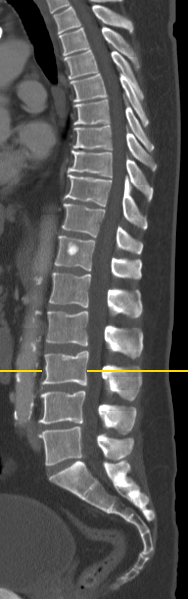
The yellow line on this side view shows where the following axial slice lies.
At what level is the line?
The line crosses the L3 vertebral body.
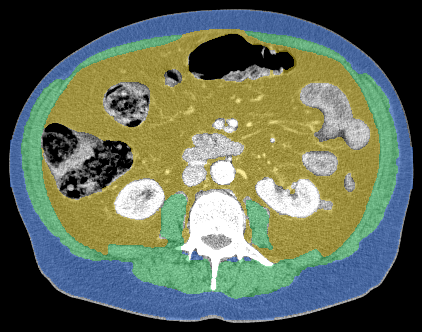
Axial CT, soft-tissue window, with three tissues tinted.
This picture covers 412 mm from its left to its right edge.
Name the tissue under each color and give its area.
Green: skeletal muscle, 165 cm²
Blue: subcutaneous fat, 227 cm²
Yellow: visceral fat, 362 cm²